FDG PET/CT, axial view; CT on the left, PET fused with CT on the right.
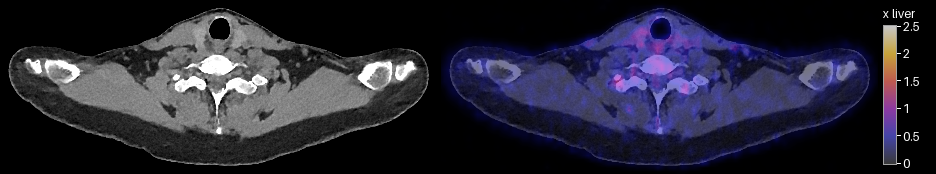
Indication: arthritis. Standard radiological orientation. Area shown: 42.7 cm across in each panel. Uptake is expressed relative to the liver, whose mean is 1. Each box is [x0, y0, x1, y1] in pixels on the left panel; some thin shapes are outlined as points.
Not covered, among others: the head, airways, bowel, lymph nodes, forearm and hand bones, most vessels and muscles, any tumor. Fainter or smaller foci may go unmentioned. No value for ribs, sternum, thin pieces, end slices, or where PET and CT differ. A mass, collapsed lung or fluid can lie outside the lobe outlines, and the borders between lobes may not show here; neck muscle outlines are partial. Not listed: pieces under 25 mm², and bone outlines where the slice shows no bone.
The slice passes through the thoracic inlet.
| Structure | Location | Uptake |
|---|---|---|
| left thyroid lobe | [230, 28, 245, 47] | - |
| right thyroid lobe | [193, 25, 208, 49] | - |
| left deep back muscles | [223, 95, 254, 128] | mean uptake 0.3 times the liver's |
| right deep back muscles | [179, 94, 208, 124] | mean uptake 0.3 times the liver's |
| left clavicle | [350, 61, 392, 87] | mean uptake 0.2 times the liver's |
| right clavicle | [44, 58, 86, 80] | mean uptake 0.2 times the liver's |
| left scapula | [396, 61, 418, 83] | - |
| right scapula | [21, 58, 40, 75] | - |
| vertebrae (parts of two levels) | [192, 56, 235, 75] and [175, 77, 206, 92] and outline 232,79 251,82 254,90 248,95 232,92 223,99 219,108 222,132 216,135 215,108 207,91 217,94 | mean uptake 0.7 times the liver's |
| right rib | [172, 74, 180, 80] | - |
| left rib | [251, 75, 268, 84] | - |